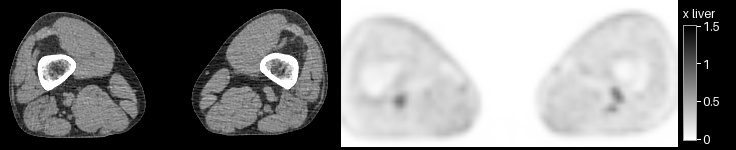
FDG PET/CT, axial slice; left: CT; right: PET, darker meaning more uptake.
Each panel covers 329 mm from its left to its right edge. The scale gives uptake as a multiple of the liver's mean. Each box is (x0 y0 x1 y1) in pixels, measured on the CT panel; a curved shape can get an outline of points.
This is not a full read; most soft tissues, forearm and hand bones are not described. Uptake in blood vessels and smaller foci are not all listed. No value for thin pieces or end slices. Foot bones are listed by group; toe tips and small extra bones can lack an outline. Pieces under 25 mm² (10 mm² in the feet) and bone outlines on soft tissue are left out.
Thigh level.
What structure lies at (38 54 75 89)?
Right femur, mean uptake 0.2 times the liver's.
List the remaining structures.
Left femur: (260 53 298 88); mean uptake 0.1 times the liver's